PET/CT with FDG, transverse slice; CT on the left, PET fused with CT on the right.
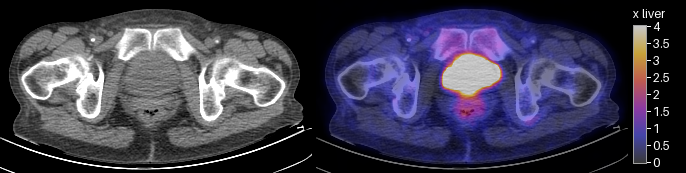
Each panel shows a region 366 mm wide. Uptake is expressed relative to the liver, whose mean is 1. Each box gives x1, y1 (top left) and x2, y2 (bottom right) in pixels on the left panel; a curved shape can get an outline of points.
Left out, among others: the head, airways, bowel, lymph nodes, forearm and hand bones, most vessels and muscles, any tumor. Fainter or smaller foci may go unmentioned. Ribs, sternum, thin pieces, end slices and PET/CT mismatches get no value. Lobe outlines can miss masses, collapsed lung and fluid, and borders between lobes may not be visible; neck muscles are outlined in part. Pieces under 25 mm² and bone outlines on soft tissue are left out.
Pelvic level.
The bladder is at x1=130 y1=51 x2=179 y2=90, peak above the display maximum of 4 x liver. The left femoral artery is at x1=214 y1=35 x2=220 y2=43. The right femoral artery is at x1=89 y1=34 x2=95 y2=40. Left femoral vein at x1=205 y1=38 x2=214 y2=47. The right femoral vein is at x1=95 y1=36 x2=101 y2=42. Left gluteus maximus x1=170 y1=110 x2=274 y2=146: about 0.4 x liver. The right gluteus maximus is at x1=38 y1=107 x2=131 y2=147, about 0.4 x liver. The left iliopsoas muscle is at x1=225 y1=39 x2=253 y2=61, about 0.4 x liver. Right iliopsoas muscle, x1=60 y1=38 x2=84 y2=51, about 0.6 x liver. The left acetabulum and ischium are at x1=199 y1=68 x2=225 y2=121, about 0.7 x liver. The left pubis is at x1=154 y1=28 x2=192 y2=60, about 1.2 x liver. Right ischium x1=76 y1=69 x2=103 y2=117: about 0.7 x liver. Right pubis x1=117 y1=28 x2=150 y2=60: about 1.3 x liver. The left femur is at x1=211 y1=57 x2=284 y2=106, about 0.3 x liver. Right femur, x1=22 y1=55 x2=90 y2=99, about 0.4 x liver.
Further areas of uptake in the abdomen or pelvis: x1=146 y1=110 x2=152 y2=114; up to 2.1 x liver.